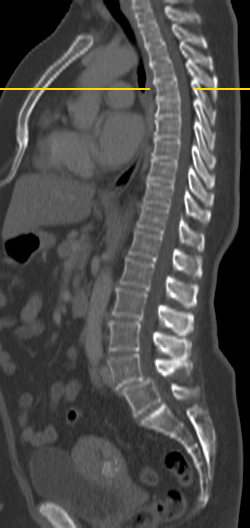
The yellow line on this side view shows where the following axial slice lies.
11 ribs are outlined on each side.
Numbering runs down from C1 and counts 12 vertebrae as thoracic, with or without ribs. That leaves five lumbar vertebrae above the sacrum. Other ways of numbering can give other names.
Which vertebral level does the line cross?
The line crosses the T5 vertebral body.
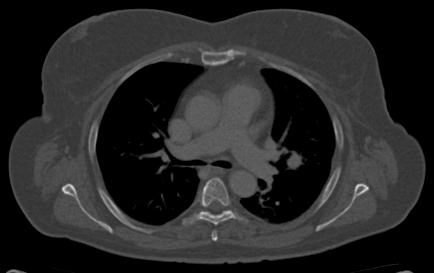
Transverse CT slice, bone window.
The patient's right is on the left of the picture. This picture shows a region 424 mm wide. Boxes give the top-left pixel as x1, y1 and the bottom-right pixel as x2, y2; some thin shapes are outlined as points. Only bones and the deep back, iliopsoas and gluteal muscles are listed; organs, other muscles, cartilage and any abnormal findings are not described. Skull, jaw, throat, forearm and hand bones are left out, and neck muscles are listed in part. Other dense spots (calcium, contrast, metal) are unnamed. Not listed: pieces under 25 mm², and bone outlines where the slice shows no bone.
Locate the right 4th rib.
At x1=88 y1=122 x2=96 y2=161.
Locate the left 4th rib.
At x1=333 y1=117 x2=343 y2=148.
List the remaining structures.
T5 vertebra: x1=201 y1=178 x2=228 y2=206 and x1=183 y1=211 x2=247 y2=226
Part of T4: x1=211 y1=230 x2=217 y2=240
Left 5th rib: x1=316 y1=168 x2=340 y2=210
Sternum: x1=201 y1=50 x2=234 y2=65
Right deep back muscles: x1=179 y1=222 x2=210 y2=241
Left deep back muscles: x1=219 y1=222 x2=252 y2=241
Right 3rd rib: x1=119 y1=57 x2=161 y2=82
Left scapula: x1=317 y1=183 x2=367 y2=229
Right scapula: outline 68,183 75,188 83,208 91,216 108,225 112,231 89,217 81,209 74,197 63,192 62,187
Right 5th rib: outline 99,189 109,197 116,209 126,217 128,222 145,230 152,230 152,232 147,233 133,229 130,225 120,221 108,209 100,196
Left 3rd rib: x1=273 y1=65 x2=313 y2=88